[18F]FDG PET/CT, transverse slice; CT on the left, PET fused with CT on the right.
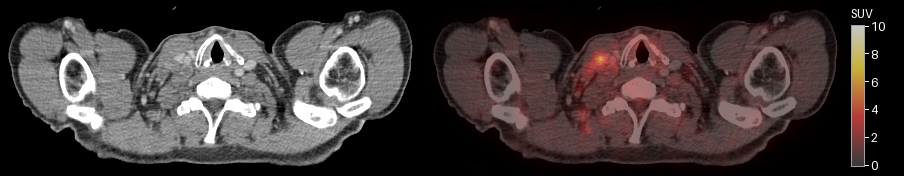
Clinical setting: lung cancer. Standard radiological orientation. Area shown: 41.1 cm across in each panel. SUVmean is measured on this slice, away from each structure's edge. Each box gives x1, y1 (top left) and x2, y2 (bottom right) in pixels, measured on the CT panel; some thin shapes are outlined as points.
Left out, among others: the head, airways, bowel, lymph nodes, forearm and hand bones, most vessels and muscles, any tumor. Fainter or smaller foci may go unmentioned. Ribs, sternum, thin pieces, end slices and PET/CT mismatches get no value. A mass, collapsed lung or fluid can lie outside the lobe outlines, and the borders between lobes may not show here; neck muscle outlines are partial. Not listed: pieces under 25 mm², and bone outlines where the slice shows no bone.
Lower neck.
Left deep back muscles (part), x1=221 y1=115 x2=248 y2=140, SUVmean about 0.8. Right deep back muscles (part), x1=179 y1=114 x2=204 y2=139, SUVmean about 1.0. Left clavicle, x1=293 y1=100 x2=335 y2=127, SUVmean about 0.8. The right clavicle is at x1=91 y1=113 x2=103 y2=128. Left humerus x1=319 y1=46 x2=364 y2=101: SUVmean about 0.4. Right humerus x1=59 y1=52 x2=95 y2=105: SUVmean about 0.5. The left scapula is at x1=334 y1=97 x2=369 y2=117, SUVmean about 0.4. Right scapula x1=65 y1=105 x2=93 y2=122: SUVmean about 0.5. The vertebrae (parts of two levels) are at x1=197 y1=79 x2=230 y2=98 and x1=177 y1=99 x2=201 y2=115 and x1=225 y1=100 x2=255 y2=116 and outline 194,106 202,106 209,113 213,122 216,121 225,106 232,106 235,110 225,109 216,126 213,141 208,142 205,139 208,135 210,123 203,111 199,108 193,108, SUVmean about 1.6.
There is a focus of increased uptake in the lower neck, right of the midline, in front of the spine (peak SUV 6.0 in this picture), at x1=168 y1=53 x2=181 y2=67.